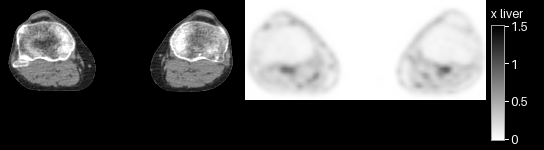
FDG PET/CT, transverse slice; left: CT; right: PET, darker meaning more uptake.
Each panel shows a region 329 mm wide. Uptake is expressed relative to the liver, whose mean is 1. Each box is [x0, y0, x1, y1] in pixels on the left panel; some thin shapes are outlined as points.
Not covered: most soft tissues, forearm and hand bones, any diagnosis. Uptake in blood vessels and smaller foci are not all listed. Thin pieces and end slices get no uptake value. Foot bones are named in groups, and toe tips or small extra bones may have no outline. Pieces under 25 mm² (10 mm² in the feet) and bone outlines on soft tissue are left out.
Level of the knees.
Right fibula at [13, 56, 29, 66]. Left tibia, [170, 22, 227, 61], mean uptake 0.1 times the liver's. The right tibia is at [17, 22, 74, 61], mean uptake 0.1 times the liver's.